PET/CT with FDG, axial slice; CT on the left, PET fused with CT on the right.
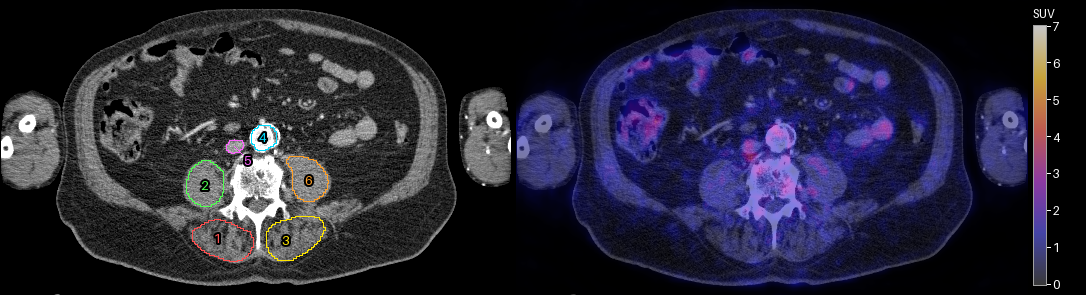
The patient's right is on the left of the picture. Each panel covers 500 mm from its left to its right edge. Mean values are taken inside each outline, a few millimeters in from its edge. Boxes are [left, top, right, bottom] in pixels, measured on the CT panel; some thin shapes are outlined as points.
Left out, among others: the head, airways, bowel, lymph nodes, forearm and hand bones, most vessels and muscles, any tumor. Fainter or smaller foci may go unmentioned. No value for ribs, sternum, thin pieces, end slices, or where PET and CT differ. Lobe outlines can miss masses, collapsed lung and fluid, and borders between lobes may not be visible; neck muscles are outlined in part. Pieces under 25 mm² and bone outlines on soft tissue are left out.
Abdomen.
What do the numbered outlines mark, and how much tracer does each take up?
1: right deep back muscles, SUVmean about 0.7
2: right psoas, SUVmean about 1.3
3: left deep back muscles, SUVmean about 0.9
4: aorta, SUVmean about 1.9
5: inferior vena cava
6: left psoas, SUVmean about 1.3
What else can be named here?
Vertebra: [221, 156, 282, 249] and [284, 213, 288, 218]; SUVmean about 1.8